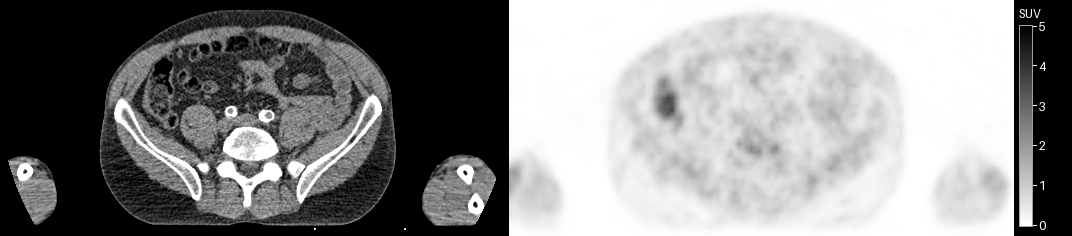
[18F]FDG PET/CT, axial view; left: CT; right: PET, darker meaning more uptake.
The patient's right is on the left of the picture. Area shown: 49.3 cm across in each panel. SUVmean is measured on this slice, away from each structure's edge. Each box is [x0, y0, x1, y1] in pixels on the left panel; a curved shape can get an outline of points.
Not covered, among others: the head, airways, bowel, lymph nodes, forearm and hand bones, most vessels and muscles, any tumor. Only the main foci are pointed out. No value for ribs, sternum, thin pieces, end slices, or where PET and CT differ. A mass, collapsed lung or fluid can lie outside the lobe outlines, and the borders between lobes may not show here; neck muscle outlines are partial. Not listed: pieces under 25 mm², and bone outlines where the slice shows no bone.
Pelvis.
Left common iliac artery: [259, 110, 275, 122]. Right iliac artery at [225, 107, 236, 118]. Left common iliac vein at [234, 113, 258, 126]. The right common iliac vein is at [217, 117, 232, 132]. The left deep back muscles are at [254, 184, 295, 215], SUVmean about 0.8. Right deep back muscles [203, 177, 241, 213]: SUVmean about 0.9. Left gluteus medius outline 374,123 378,127 375,144 358,170 333,189 311,192 317,180 343,159: SUVmean about 0.8. Right gluteus medius, outline 119,127 127,131 146,153 172,170 182,180 186,192 176,192 140,167 120,142, SUVmean about 0.9. The left psoas is at [280, 108, 313, 146], SUVmean about 0.6. Left iliacus, outline 357,110 355,126 343,141 316,158 305,156 305,151 320,137 343,127, SUVmean about 0.8. The right psoas is at [182, 105, 215, 146], SUVmean about 0.8. Right iliacus, outline 139,116 160,133 184,145 190,151 189,158 174,155 157,146 143,132 137,118, SUVmean about 0.8. Left ilium outline 371,94 378,99 381,112 358,141 316,177 300,203 296,193 303,171 348,138: SUVmean about 1.1. The right ilium is at outline 120,97 125,97 142,132 159,150 184,160 195,170 201,185 198,199 193,198 190,188 172,167 146,150 117,121 114,110, SUVmean about 1.1. Sacrum at [287, 162, 304, 176] and [197, 162, 209, 172] and [273, 165, 279, 170]. Vertebra, [223, 128, 278, 159] and outline 227,168 233,168 239,176 247,179 258,176 267,168 276,173 278,178 262,179 257,183 250,191 250,203 247,206 243,204 245,193 239,182 232,176 220,173, SUVmean about 1.4.